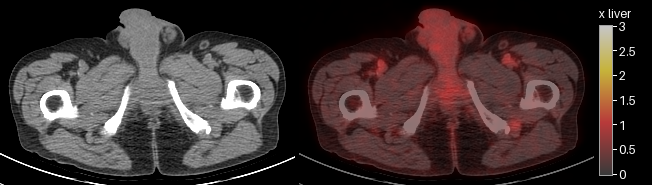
18F-FDG PET/CT, axial slice; left: CT; right: fused PET/CT.
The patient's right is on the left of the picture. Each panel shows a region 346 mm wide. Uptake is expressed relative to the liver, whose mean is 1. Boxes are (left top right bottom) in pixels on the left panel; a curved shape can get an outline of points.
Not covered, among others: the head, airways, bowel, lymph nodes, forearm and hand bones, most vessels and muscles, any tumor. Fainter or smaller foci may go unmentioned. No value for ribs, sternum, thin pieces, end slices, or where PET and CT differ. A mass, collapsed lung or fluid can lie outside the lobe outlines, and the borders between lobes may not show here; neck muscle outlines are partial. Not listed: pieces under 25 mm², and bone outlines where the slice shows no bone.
The slice passes through the pelvis.
Left gluteus maximus (185 123 258 166): about 0.3 x liver. The right gluteus maximus is at (43 131 128 168), about 0.3 x liver. Left ischiopubic ramus and ischium outline 168,81 173,83 182,104 207,123 210,128 208,133 195,132 186,124 169,93: about 0.3 x liver. The right ischiopubic ramus and ischium are at outline 126,87 130,92 120,122 115,131 108,135 104,133 104,125 120,107. The left femur is at (221 79 260 109), about 0.3 x liver. The right femur is at (40 90 78 120), about 0.3 x liver.